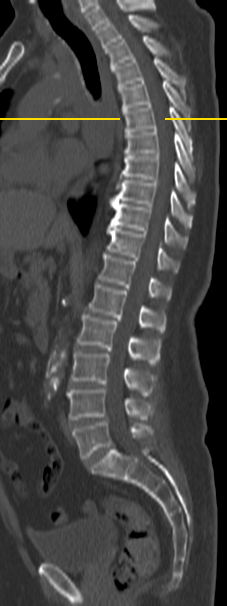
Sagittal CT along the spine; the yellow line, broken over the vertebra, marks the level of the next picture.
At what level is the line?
Level: T6.
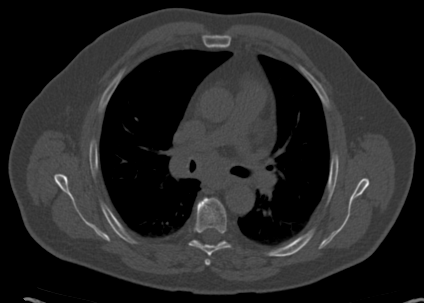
Axial CT, bone window.
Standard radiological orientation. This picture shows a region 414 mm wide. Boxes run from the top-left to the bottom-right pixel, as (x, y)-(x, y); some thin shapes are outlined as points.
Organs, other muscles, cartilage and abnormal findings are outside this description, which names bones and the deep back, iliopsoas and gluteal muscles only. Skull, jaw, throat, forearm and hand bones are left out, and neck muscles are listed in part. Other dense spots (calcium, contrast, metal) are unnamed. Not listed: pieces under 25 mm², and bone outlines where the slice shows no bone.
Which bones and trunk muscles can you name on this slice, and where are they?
| Structure | Location |
|---|---|
| part of T5 | (205, 259)-(209, 264) |
| T6 vertebra | (194, 198)-(226, 232) and (188, 239)-(232, 254) |
| left 4th rib | (299, 65)-(329, 107) |
| left 5th rib | (325, 155)-(337, 206) |
| left 6th rib | outline (311, 230) (309, 240) (292, 254) (265, 254) (290, 244) |
| right 4th rib | (99, 71)-(123, 112) |
| right 5th rib | (90, 141)-(96, 178) |
| right 6th rib | outline (102, 204) (106, 205) (126, 234) (136, 243) (130, 243) (114, 231) (105, 217) |
| sternum | (202, 34)-(230, 47) |
| left scapula | outline (363, 178) (366, 178) (369, 183) (352, 201) (345, 224) (329, 242) (320, 247) (322, 241) (344, 221) (350, 197) |
| right scapula | outline (59, 173) (67, 178) (69, 191) (80, 213) (88, 222) (105, 233) (108, 240) (97, 234) (82, 219) (70, 197) (56, 183) (54, 176) |
| left deep back muscles | (214, 252)-(255, 269) |
| right deep back muscles | (159, 248)-(203, 267) |